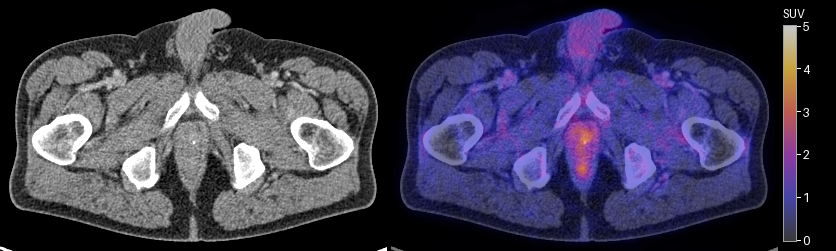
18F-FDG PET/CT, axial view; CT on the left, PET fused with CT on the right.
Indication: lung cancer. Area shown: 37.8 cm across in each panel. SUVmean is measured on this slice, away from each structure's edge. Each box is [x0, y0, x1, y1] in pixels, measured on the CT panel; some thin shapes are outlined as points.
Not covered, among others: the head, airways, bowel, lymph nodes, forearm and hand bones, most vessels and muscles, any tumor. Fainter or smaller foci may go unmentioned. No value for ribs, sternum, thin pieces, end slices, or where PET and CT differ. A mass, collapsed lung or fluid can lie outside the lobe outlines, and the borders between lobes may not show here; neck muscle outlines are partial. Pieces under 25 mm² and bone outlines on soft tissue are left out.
Pelvis.
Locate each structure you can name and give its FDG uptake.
Left gluteus maximus [216, 167, 355, 228]: SUVmean 0.5. Right gluteus maximus [30, 163, 171, 225]: SUVmean 0.6. Left iliopsoas [289, 90, 315, 111]: SUVmean 1.0. Right iliopsoas, [73, 90, 98, 114], SUVmean 0.8. Left ischium [233, 143, 263, 188]: SUVmean 1.2. The left pubic bone is at [195, 90, 218, 122], SUVmean 1.3. Right ischium [122, 147, 157, 188]: SUVmean 1.0. Right pubic bone [162, 92, 189, 129]: SUVmean 1.4. Left femur, [290, 116, 352, 169], SUVmean 0.6. Right femur [32, 114, 92, 164]: SUVmean 0.6.